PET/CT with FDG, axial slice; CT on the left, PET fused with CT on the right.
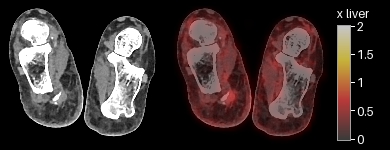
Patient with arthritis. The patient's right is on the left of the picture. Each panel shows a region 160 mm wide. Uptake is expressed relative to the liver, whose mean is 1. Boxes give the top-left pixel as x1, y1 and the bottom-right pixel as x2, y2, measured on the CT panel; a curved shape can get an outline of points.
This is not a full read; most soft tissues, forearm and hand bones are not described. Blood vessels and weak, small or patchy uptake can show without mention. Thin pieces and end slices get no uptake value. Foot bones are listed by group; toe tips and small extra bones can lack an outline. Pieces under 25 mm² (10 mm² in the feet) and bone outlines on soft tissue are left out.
Ankle or foot level.
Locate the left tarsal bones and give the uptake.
At x1=101 y1=29 x2=143 y2=118; mean uptake 0.1 times the liver's.
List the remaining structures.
Right tarsal bones: x1=18 y1=19 x2=60 y2=103; mean uptake 0.1 times the liver's